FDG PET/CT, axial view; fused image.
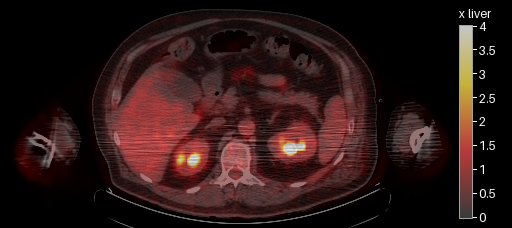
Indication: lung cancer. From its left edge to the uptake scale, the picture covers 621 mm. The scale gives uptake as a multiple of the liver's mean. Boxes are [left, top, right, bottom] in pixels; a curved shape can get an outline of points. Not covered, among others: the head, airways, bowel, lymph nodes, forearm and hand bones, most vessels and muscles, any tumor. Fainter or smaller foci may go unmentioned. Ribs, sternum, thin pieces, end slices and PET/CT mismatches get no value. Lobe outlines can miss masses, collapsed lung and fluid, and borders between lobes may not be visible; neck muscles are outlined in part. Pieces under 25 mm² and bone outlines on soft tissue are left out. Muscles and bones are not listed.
The slice passes through the abdomen.
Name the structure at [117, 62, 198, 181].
Liver, here 1.0 times the whole liver's mean.
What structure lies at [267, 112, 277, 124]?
Left adrenal gland.
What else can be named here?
Pancreas: [258, 89, 318, 114] and [221, 87, 236, 108]; mean uptake 0.5 times the liver's
Spleen: [318, 95, 345, 163]; mean uptake 0.8 times the liver's
Stomach: [204, 29, 254, 58] and [206, 70, 222, 86]; mean uptake 0.1 times the liver's
Left kidney: [267, 122, 316, 162]; mean uptake 2.1 times the liver's
Portal and splenic vein: [233, 98, 237, 104]
Gallbladder: [160, 66, 201, 101]; mean uptake 0.4 times the liver's
Inferior vena cava: [210, 117, 225, 125]
Aorta: [238, 119, 254, 131]; mean uptake 0.9 times the liver's
Right kidney: [175, 141, 208, 175]; mean uptake 2.3 times the liver's
On PET there is increased uptake at [280, 140, 305, 155], in or next to the left kidney (peak over 4 x liver, where the scale ends). On PET there is increased uptake at [177, 153, 184, 164] and [187, 152, 200, 167], in or next to the right kidney (highest among them: peak over 4 x liver, where the scale ends).